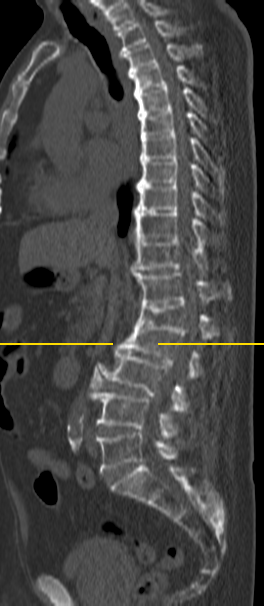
The yellow line on this side view shows where the following axial slice lies.
The slice is at L2.
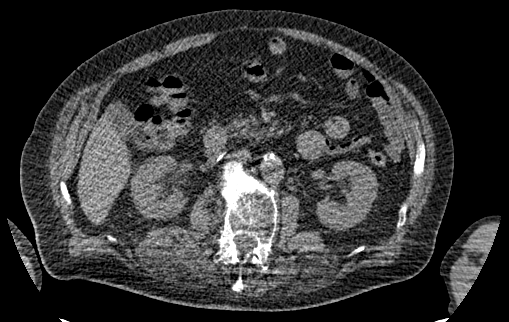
Axial CT, soft-tissue window.
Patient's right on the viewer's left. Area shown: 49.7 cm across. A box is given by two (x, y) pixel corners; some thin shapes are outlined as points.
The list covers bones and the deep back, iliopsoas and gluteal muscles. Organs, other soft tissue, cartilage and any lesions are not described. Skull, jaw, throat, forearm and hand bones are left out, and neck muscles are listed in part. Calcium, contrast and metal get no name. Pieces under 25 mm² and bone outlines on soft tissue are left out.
Part of L1: (225, 251)-(236, 262) and (233, 277)-(241, 290) and (251, 257)-(258, 262). The L2 vertebra is at (214, 167)-(276, 270). The left rib 10 is at (415, 145)-(423, 171). Left rib 11: (398, 206)-(405, 225). Left rib 12 at (350, 246)-(363, 254). The right rib 11 is at (61, 181)-(69, 200). Right rib 12 at (107, 235)-(114, 241). Left paraspinal muscles: (250, 255)-(328, 294). Right paraspinal muscles at (142, 248)-(229, 284). Left psoas muscle: (282, 197)-(297, 239). Right psoas muscle: (190, 191)-(214, 233).